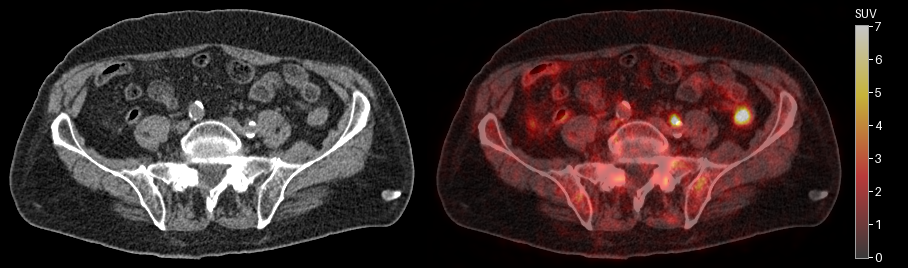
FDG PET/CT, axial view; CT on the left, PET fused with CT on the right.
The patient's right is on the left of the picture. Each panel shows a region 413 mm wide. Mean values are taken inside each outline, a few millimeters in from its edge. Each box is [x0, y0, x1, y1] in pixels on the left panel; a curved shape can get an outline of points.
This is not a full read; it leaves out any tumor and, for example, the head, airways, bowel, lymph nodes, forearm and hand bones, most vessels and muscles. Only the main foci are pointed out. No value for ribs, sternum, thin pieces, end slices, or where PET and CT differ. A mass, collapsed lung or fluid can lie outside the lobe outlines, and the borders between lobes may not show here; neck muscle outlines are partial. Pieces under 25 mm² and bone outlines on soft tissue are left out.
Pelvic level.
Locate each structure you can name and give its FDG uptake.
Left iliac artery at [245, 121, 257, 137]. Right iliac artery: [189, 102, 202, 120]. Left iliac vein at [223, 118, 245, 133]. Right iliac vein: [175, 121, 188, 132]. Left deep back muscles, [218, 196, 253, 227], SUVmean 1.2. Right deep back muscles, [169, 191, 205, 229], SUVmean 1.1. Left gluteus maximus [283, 188, 328, 215]: SUVmean 0.7. The right gluteus maximus is at [111, 204, 142, 220], SUVmean 0.7. Left gluteus medius, outline 368,124 371,128 370,144 356,172 299,192 289,190 298,176 341,150, SUVmean 1.0. The right gluteus medius is at outline 58,148 65,148 127,184 136,193 136,203 80,183 58,158, SUVmean 0.9. Left iliacus, outline 346,107 347,126 330,146 296,160 283,157 283,151 297,142 319,144, SUVmean 1.0. Left psoas, [258, 111, 288, 144], SUVmean 1.3. The right psoas is at [135, 116, 168, 146], SUVmean 1.4. Right iliacus at [91, 150, 139, 167]. The left ilium is at outline 355,90 361,91 370,105 364,127 341,146 295,173 285,185 282,200 270,221 258,227 258,188 271,175 277,159 286,164 304,164 327,151 348,126, SUVmean 1.9. Right ilium outline 61,111 68,114 80,146 98,161 115,170 136,170 144,165 164,201 165,229 154,223 141,204 137,191 127,180 55,143 51,127: SUVmean 1.8. Sacrum outline 234,151 246,158 256,156 276,161 270,170 255,175 247,186 228,184 217,194 213,206 206,201 209,191 226,177 230,164 188,163 187,166 196,171 197,184 181,184 179,187 152,177 146,170 157,162 185,162 189,154 220,156: SUVmean 2.1. The vertebra is at [181, 121, 239, 150], SUVmean 1.9.
There is also increased uptake at [308, 108, 322, 123] (peak above SUV 7, the top of the scale), outside the named organs. Uptake is also increased at [243, 115, 252, 125] (peak above SUV 7, the top of the scale).